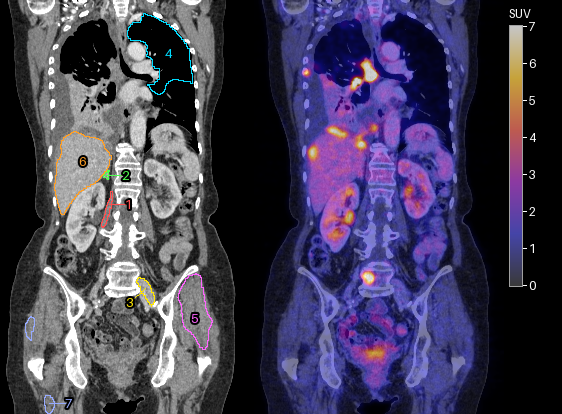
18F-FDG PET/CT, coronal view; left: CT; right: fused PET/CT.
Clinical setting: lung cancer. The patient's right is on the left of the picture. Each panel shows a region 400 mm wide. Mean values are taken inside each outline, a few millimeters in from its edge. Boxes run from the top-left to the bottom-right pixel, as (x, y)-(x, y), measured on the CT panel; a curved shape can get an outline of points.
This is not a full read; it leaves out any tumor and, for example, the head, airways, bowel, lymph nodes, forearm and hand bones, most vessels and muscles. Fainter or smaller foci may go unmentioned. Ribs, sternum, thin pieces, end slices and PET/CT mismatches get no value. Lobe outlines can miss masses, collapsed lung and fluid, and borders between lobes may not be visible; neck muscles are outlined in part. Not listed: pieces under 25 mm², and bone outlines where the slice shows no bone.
The plane lies in the middle of the trunk.
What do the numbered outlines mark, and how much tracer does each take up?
1: right psoas
2: right adrenal gland
3: left iliac vein, SUVmean 1.5, below the liver
4: left upper lobe, SUVmean 0.5, well below the liver
5: left gluteus medius, SUVmean 1.0
6: liver, SUVmean 2.6 away from the focus
7: right gluteus maximus, SUVmean 0.8
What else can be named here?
Left kidney: (143, 159)-(181, 218); SUVmean 2.7, similar to the liver
Right kidney: (65, 183)-(104, 251); SUVmean 3.0, above the liver
Left lower lobe: (146, 80)-(198, 151) and (145, 140)-(150, 150); SUVmean 0.6, well below the liver
Right upper lobe: (60, 20)-(115, 81) and (59, 70)-(63, 73); SUVmean 0.8, well below the liver
Spleen: outline (165, 123) (173, 124) (180, 129) (184, 139) (184, 146) (196, 155) (198, 160) (196, 179) (190, 180) (185, 177) (184, 165) (181, 159) (182, 153) (180, 151) (166, 149) (152, 151) (154, 144) (165, 147) (178, 137) (172, 130) (160, 130) (152, 139) (152, 129); SUVmean 2.2, below the liver
Stomach: (152, 131)-(172, 146); SUVmean 2.2, below the liver
Left atrium: (119, 84)-(136, 102); SUVmean 2.3, similar to the liver
Aorta: (129, 109)-(145, 148) and (127, 42)-(144, 59); SUVmean 2.1, below the liver
Right iliac vein: (90, 280)-(100, 298)
Pulmonary artery: (134, 61)-(156, 75); SUVmean 1.9, below the liver
Left gluteus maximus: (208, 322)-(217, 356) and (187, 393)-(195, 412); SUVmean 1.2
Right gluteus medius: (32, 275)-(60, 341); SUVmean 0.9
Left psoas: (140, 193)-(151, 242); SUVmean 1.0
Left iliacus: (164, 277)-(177, 293)
Left hip bone: outline (191, 265) (195, 265) (197, 270) (188, 274) (179, 283) (172, 295) (170, 326) (175, 335) (175, 344) (172, 350) (172, 373) (163, 383) (154, 386) (151, 380) (159, 366) (159, 348) (166, 324) (157, 307); SUVmean 1.1
Right ilium and ischium: outline (46, 266) (59, 275) (66, 287) (76, 293) (83, 301) (83, 310) (72, 324) (76, 341) (78, 342) (78, 366) (86, 380) (83, 387) (77, 386) (69, 379) (66, 372) (65, 360) (67, 352) (65, 337) (70, 329) (67, 317) (67, 300) (59, 282) (50, 274) (44, 272) (43, 270); SUVmean 1.1
Sacrum: (107, 292)-(125, 296)
Right clavicle: (79, 0)-(86, 2)
Left femur: (198, 356)-(209, 374); SUVmean 0.7
Right femur: (28, 357)-(42, 379); SUVmean 0.6
Left humerus: (181, 0)-(200, 5)
Right humerus: (27, 0)-(54, 14); SUVmean 0.5
Vertebrae (parts of 8 levels): (112, 0)-(127, 3) and (114, 5)-(126, 15) and (115, 148)-(139, 164) and (114, 168)-(140, 184) and (114, 189)-(139, 206) and (113, 211)-(118, 218) and (133, 212)-(137, 219) and (114, 222)-(120, 227) and (99, 226)-(120, 241) and (129, 227)-(144, 240) and outline (110, 239) (120, 244) (117, 247) (115, 254) (111, 258) (105, 259) (106, 254) (100, 249) (111, 250) (113, 244) and (129, 243)-(137, 257) and (114, 262)-(134, 265) and (105, 267)-(139, 289); SUVmean 2.0 outside the focus
Right ribs: (79, 11)-(87, 16) and (63, 26)-(69, 30) and (52, 44)-(57, 49) and (49, 57)-(52, 63) and (49, 67)-(52, 73) and (49, 82)-(52, 87) and (51, 99)-(53, 107) and (51, 118)-(54, 128) and (48, 146)-(50, 154) and (49, 172)-(51, 181) and (52, 197)-(55, 205)
Left ribs: (154, 12)-(161, 17) and (171, 24)-(177, 28) and (184, 39)-(189, 42) and (190, 48)-(193, 53) and (192, 65)-(195, 70) and (193, 81)-(197, 87) and (194, 99)-(198, 107) and (195, 121)-(198, 130) and (198, 142)-(201, 153) and (199, 174)-(201, 182) and (195, 197)-(198, 207)
On PET there is increased uptake at (151, 186)-(157, 194), in or next to the left kidney (peak SUV 5.1 in this picture). On PET there is increased uptake at (74, 229)-(87, 238), (88, 210)-(98, 223) and (91, 188)-(98, 195), in or next to the right kidney (brightest of these: peak SUV 6.5 in this picture).
A focus of increased uptake lies in the chest, right of the midline, next to the right upper lobe, at (96, 59)-(123, 90); peak above SUV 7, the top of the scale. Focal uptake in the spine, at (108, 271)-(119, 283): peak above SUV 7, the top of the scale. Focal uptake at the edge of the liver, at (54, 145)-(63, 159): peak SUV 6.9 in this picture. A focus of increased uptake lies in the chest, right of the midline, at (49, 69)-(55, 75); peak SUV 5.8 in this picture. Focal uptake in the lower chest or upper abdomen, near the midline, at (116, 124)-(122, 130): peak SUV 5.5 in this picture. There is a focus of increased uptake in the chest, right of the midline (peak SUV 3.6 in this picture), at (74, 82)-(77, 83).
There is increased uptake at (111, 347)-(129, 357), (73, 126)-(92, 137) and (101, 135)-(111, 149) (highest among them: peak above SUV 7, the top of the scale).